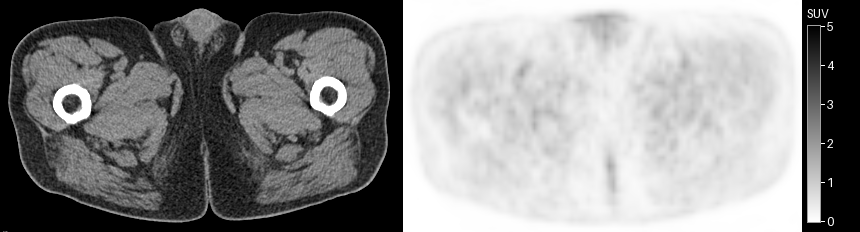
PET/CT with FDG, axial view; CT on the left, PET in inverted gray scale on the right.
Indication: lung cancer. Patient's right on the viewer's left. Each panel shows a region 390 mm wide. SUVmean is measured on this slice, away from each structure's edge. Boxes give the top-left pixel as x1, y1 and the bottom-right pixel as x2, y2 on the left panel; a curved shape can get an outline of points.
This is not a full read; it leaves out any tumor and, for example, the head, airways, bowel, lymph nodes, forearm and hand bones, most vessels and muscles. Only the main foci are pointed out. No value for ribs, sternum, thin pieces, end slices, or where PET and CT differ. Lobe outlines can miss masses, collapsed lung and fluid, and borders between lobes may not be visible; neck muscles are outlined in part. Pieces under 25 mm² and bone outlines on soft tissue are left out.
Level of the upper thighs, below the pelvic bones.
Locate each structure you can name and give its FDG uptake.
Structures:
Left gluteus maximus: x1=267 y1=132 x2=353 y2=197; SUVmean 0.6
Right gluteus maximus: x1=50 y1=139 x2=154 y2=205; SUVmean 0.6
Left femur: x1=310 y1=76 x2=346 y2=115; SUVmean 0.8
Right femur: x1=53 y1=84 x2=90 y2=123; SUVmean 0.8